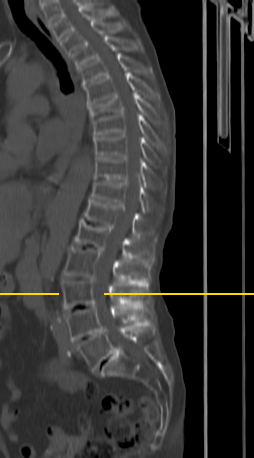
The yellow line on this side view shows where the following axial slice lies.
Level: L3.
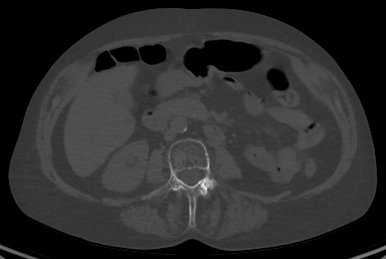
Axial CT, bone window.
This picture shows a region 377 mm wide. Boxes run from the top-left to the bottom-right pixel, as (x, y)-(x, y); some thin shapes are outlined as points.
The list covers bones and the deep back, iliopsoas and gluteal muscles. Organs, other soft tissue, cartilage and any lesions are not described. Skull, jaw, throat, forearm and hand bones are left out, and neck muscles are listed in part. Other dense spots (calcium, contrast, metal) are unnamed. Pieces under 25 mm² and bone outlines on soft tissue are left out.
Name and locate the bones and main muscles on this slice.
L3 vertebra at outline (188, 138) (205, 147) (208, 170) (216, 182) (208, 186) (207, 194) (201, 190) (195, 198) (195, 225) (192, 227) (189, 226) (189, 201) (183, 189) (171, 189) (143, 198) (168, 181) (171, 175) (169, 148). The left deep back muscles are at (199, 193)-(263, 236). Right deep back muscles: (123, 199)-(185, 237). The left psoas is at (215, 146)-(238, 178). The right psoas is at (147, 150)-(163, 182).